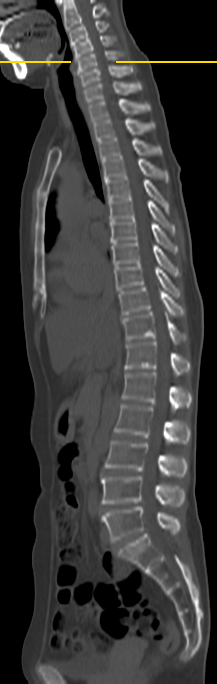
Sagittal CT along the spine; the yellow line, broken over the vertebra, marks the level of the next picture.
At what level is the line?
The line runs through the body of C5.
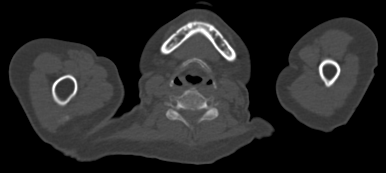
Axial CT, bone window.
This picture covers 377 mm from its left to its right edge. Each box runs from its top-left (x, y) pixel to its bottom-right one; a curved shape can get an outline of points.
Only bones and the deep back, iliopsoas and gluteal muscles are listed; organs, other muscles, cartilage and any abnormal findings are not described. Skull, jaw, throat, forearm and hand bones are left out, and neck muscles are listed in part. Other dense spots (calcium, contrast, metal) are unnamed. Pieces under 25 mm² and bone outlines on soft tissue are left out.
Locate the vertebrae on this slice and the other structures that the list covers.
| Structure | Location |
|---|---|
| C5 vertebra | (165, 88) to (218, 123) and (165, 111) to (189, 126) |
| left humerus | (319, 58) to (340, 87) |
| right humerus | (51, 74) to (77, 106) |
| right scapula | (59, 117) to (68, 122) |
| left deep back muscles (part) | (198, 123) to (217, 139) |
| right deep back muscles (part) | (163, 123) to (183, 137) |